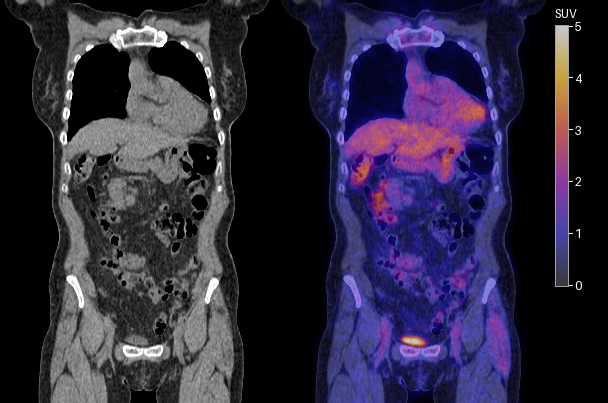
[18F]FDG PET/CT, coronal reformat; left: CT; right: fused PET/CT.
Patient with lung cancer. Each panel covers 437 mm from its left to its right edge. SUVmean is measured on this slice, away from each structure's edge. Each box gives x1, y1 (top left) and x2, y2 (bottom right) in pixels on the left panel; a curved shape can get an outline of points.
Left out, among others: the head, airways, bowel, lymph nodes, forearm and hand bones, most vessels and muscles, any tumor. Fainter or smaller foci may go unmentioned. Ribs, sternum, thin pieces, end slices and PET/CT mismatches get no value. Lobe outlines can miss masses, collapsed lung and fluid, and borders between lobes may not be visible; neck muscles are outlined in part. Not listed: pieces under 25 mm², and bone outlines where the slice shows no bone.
The plane lies in the front part of the trunk.
Urinary bladder x1=126 y1=337 x2=146 y2=344: peak over SUV 5, where the scale ends. Liver, x1=68 y1=118 x2=187 y2=160, SUVmean about 2.5. The right middle lobe is at x1=67 y1=90 x2=127 y2=138, SUVmean about 0.5. The left upper lobe is at x1=148 y1=43 x2=210 y2=100, SUVmean about 0.4. Right upper lobe, x1=73 y1=45 x2=129 y2=93, SUVmean about 0.4. Pancreas: x1=142 y1=157 x2=161 y2=168. The stomach is at x1=152 y1=142 x2=187 y2=183 and x1=118 y1=157 x2=146 y2=171, SUVmean about 2.4. The myocardium is at x1=189 y1=103 x2=206 y2=125. Right atrium, x1=125 y1=88 x2=147 y2=117, SUVmean about 1.6. Right ventricle, x1=147 y1=81 x2=199 y2=132, SUVmean about 1.9. Aorta, x1=129 y1=62 x2=156 y2=98, SUVmean about 1.9. The left external iliac or femoral artery is at x1=178 y1=317 x2=183 y2=335. Right external iliac or femoral artery: x1=103 y1=315 x2=109 y2=329. The right femoral artery is at x1=100 y1=345 x2=105 y2=355. Left external iliac or femoral vein x1=173 y1=328 x2=182 y2=353: SUVmean about 1.5. Right external iliac or femoral vein at x1=104 y1=324 x2=114 y2=353. Pulmonary artery: x1=156 y1=75 x2=171 y2=83. Left gluteus minimus at x1=211 y1=292 x2=216 y2=299. Right gluteus minimus: x1=70 y1=291 x2=74 y2=308. Left iliopsoas, x1=183 y1=291 x2=205 y2=351, SUVmean about 0.8. Right iliopsoas x1=83 y1=300 x2=105 y2=353: SUVmean about 0.9. The left pubic bone near the pubic tubercle is at x1=144 y1=345 x2=161 y2=357, SUVmean about 1.4. Left ilium, x1=205 y1=277 x2=217 y2=303, SUVmean about 1.1. The right ilium is at outline 71,274 75,277 82,294 82,306 78,305 75,289 67,280 67,276 70,276, SUVmean about 1.2. Right pubic bone, x1=122 y1=345 x2=142 y2=357, SUVmean about 1.7. Sternum: x1=119 y1=26 x2=156 y2=46. Right ribs at x1=110 y1=37 x2=112 y2=42 and x1=86 y1=45 x2=92 y2=50 and x1=75 y1=56 x2=79 y2=63 and x1=68 y1=71 x2=72 y2=80 and x1=67 y1=90 x2=72 y2=100 and x1=63 y1=109 x2=69 y2=119 and x1=60 y1=133 x2=66 y2=143 and x1=65 y1=163 x2=70 y2=173 and x1=62 y1=184 x2=66 y2=190. The left ribs are at x1=163 y1=32 x2=166 y2=40 and x1=181 y1=41 x2=187 y2=48 and x1=195 y1=52 x2=201 y2=61 and x1=204 y1=67 x2=210 y2=78 and x1=209 y1=88 x2=213 y2=98 and x1=214 y1=109 x2=218 y2=119 and x1=218 y1=133 x2=223 y2=143 and x1=216 y1=161 x2=220 y2=173.